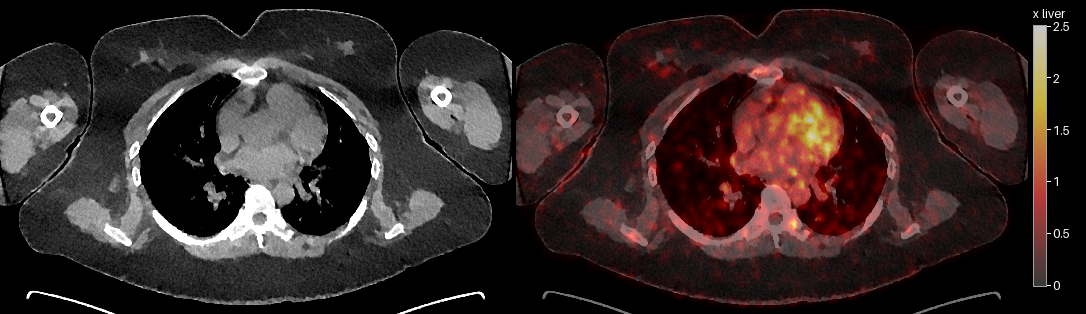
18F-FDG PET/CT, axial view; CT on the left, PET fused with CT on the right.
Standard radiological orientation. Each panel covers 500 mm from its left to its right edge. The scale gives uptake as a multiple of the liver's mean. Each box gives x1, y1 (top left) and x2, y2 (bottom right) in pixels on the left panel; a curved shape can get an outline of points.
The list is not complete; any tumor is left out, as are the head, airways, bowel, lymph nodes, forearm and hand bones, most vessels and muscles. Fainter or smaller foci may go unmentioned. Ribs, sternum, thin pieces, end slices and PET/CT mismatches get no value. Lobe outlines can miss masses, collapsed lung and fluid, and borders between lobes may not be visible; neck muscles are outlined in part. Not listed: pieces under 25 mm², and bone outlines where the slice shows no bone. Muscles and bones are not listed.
Chest.
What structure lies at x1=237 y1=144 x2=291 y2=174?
Left atrium, mean uptake 0.8 times the liver's.
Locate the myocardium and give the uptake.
At x1=280 y1=110 x2=327 y2=155; mean uptake 1.8 times the liver's.
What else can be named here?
Right upper lobe: x1=199 y1=79 x2=237 y2=85
Right atrium: x1=218 y1=104 x2=240 y2=143; mean uptake 0.8 times the liver's
Right lower lobe: x1=146 y1=175 x2=248 y2=236; mean uptake 0.3 times the liver's
Left upper lobe: x1=301 y1=94 x2=372 y2=193; mean uptake 0.3 times the liver's
Aorta: x1=242 y1=115 x2=272 y2=141 and x1=273 y1=183 x2=294 y2=203; mean uptake 0.9 times the liver's
Left lower lobe: x1=282 y1=180 x2=364 y2=236; mean uptake 0.4 times the liver's
Right middle lobe: x1=140 y1=85 x2=232 y2=182; mean uptake 0.2 times the liver's
Right ventricle: x1=261 y1=84 x2=308 y2=122 and x1=241 y1=92 x2=256 y2=106; mean uptake 1.0 times the liver's